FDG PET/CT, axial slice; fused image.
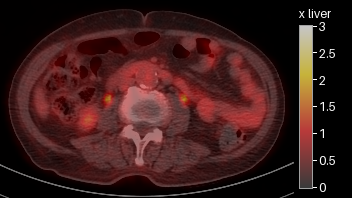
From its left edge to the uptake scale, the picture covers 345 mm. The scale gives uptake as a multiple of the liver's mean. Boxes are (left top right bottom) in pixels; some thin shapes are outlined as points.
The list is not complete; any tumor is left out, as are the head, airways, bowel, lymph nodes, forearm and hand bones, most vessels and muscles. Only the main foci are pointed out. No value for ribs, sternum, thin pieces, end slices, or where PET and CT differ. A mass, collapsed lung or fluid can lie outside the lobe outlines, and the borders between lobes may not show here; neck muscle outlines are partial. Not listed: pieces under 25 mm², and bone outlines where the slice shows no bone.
Abdominal level.
Outlined structures:
- Right kidney: (79 108 97 129); mean uptake 1.2 times the liver's
- Liver: (35 88 47 116)
- Aorta: (137 71 157 87); mean uptake 0.9 times the liver's
- Inferior vena cava: (118 78 134 89)
- Left deep back muscles: (146 140 193 171); mean uptake 0.3 times the liver's
- Right deep back muscles: (85 139 133 168); mean uptake 0.4 times the liver's
- Left psoas: (170 96 188 132); mean uptake 0.3 times the liver's
- Right psoas: (98 98 116 129); mean uptake 0.4 times the liver's
- Vertebrae (parts of two levels): (121 88 166 119) and (120 125 131 136) and (154 129 161 141) and outline 129,131 135,132 140,139 149,133 153,133 157,139 149,140 144,146 141,155 142,164 140,165 135,162 137,147 134,140 127,136